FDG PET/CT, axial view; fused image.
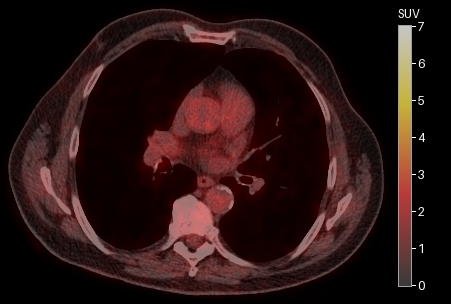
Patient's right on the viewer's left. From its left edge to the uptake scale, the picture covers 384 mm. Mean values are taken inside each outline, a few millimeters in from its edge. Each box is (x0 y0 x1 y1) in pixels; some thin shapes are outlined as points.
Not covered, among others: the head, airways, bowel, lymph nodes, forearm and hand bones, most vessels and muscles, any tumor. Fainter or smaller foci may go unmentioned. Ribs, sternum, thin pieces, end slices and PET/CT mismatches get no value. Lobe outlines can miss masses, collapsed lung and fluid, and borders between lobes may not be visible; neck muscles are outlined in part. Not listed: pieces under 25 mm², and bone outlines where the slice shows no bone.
Thoracic level.
On this slice:
Left lower lobe: (221 166 327 259); SUVmean about 0.4
Right lower lobe: (76 148 195 249); SUVmean about 0.3
Right middle lobe: (94 106 175 156); SUVmean about 0.3
Left upper lobe: (222 50 327 176); SUVmean about 0.4
Right upper lobe: (79 42 223 150); SUVmean about 0.3
Right atrium: (179 93 190 110)
Aorta: (185 97 220 132) and (205 185 233 213); SUVmean about 1.8
Main pulmonary artery: (221 82 252 132); SUVmean about 1.7
Pulmonary artery: (158 148 167 155) and (256 180 263 187)
Left deep back muscles: (199 259 241 279); SUVmean about 0.9
Right deep back muscles: (145 254 186 275); SUVmean about 0.9
Left scapula: (326 193 351 228)
Right scapula: outline 43,167 49,171 51,187 69,210 69,213 62,209 44,186 40,175 40,170
Sternum: (188 28 231 44)
Vertebrae (parts of three levels): (173 200 212 236) and (176 242 184 247) and (198 243 212 250) and (174 245 212 264) and (190 267 197 275); SUVmean about 1.4
Right ribs: (84 66 101 96) and (70 128 78 159) and outline 73,197 80,203 81,210 98,241 112,253 105,253 99,249 85,233 77,219 and (164 227 175 247)
Left ribs: (308 83 329 122) and (327 159 335 189) and outline 321,216 323,216 323,219 314,238 298,255 290,259 308,231 and (212 230 246 264)